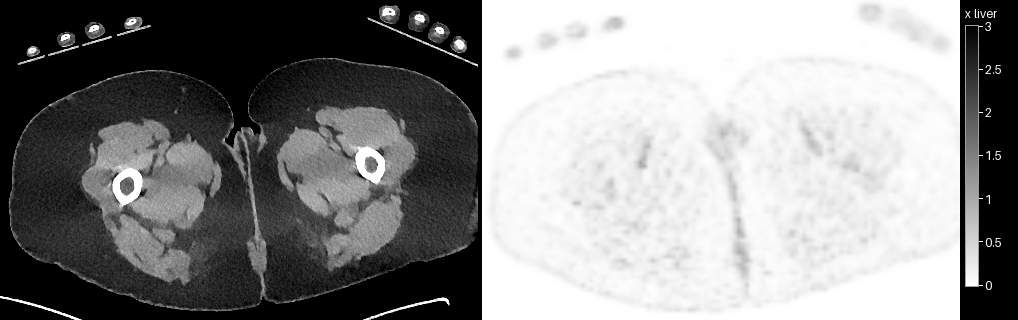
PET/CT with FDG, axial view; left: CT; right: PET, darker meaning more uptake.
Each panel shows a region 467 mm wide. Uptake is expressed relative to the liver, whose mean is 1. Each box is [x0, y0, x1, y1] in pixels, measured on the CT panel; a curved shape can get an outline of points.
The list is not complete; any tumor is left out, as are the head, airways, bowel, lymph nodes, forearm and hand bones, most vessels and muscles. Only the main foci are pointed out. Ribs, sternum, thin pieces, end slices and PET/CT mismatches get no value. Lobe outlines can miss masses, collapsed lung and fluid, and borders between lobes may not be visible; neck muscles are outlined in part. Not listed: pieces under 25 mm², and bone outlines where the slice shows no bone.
Level of the upper thighs, below the pelvic bones.
On this slice:
- Left gluteus maximus: [332, 196, 397, 262]; mean uptake 0.2 times the liver's
- Right gluteus maximus: [109, 220, 186, 277]; mean uptake 0.2 times the liver's
- Left femur: [356, 146, 386, 182]; mean uptake 0.4 times the liver's
- Right femur: [112, 166, 141, 204]; mean uptake 0.3 times the liver's